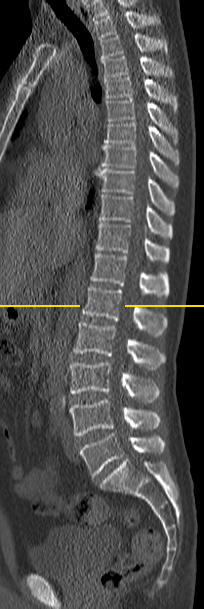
Sagittal CT along the spine; the yellow line, broken over the vertebra, marks the level of the next picture.
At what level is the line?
The line crosses the L1 vertebral body.
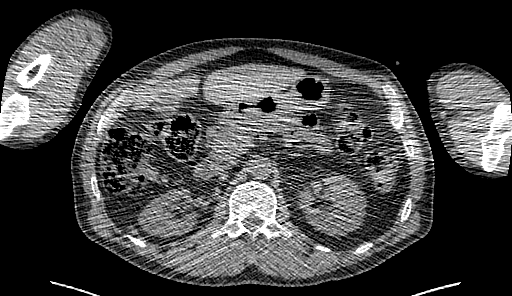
Axial CT, soft-tissue window.
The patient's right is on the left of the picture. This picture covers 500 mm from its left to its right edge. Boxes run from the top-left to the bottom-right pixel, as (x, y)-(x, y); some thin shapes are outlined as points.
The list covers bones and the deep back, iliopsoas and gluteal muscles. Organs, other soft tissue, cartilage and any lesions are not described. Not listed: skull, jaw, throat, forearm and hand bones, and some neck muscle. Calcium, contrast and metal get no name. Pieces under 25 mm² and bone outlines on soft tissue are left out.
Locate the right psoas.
At (215, 201)-(223, 220).
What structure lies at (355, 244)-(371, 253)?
Left 11th rib.
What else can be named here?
Right 10th rib: (91, 177)-(99, 198)
Left 9th rib: (405, 142)-(413, 155)
Right deep back muscles: (169, 241)-(247, 273)
Left humerus: (481, 104)-(511, 170)
Left psoas: (281, 205)-(287, 218)
Right 11th rib: (129, 238)-(145, 246)
Left 8th rib: (394, 111)-(402, 127)
Left 12th rib: (315, 247)-(328, 250)
Left 10th rib: (401, 201)-(410, 221)
Left deep back muscles: (258, 238)-(331, 275)
L1 vertebra: (212, 182)-(290, 238)